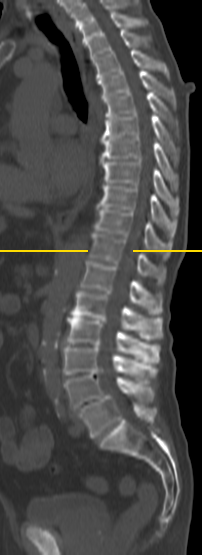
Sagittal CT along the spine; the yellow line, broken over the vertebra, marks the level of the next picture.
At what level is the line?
The slice is at T12.
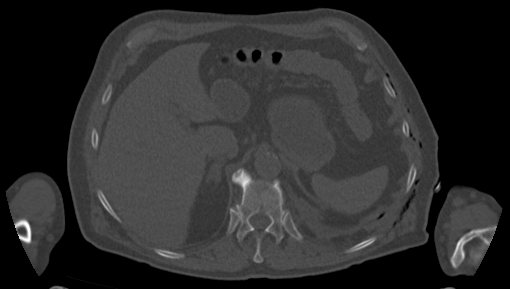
Axial CT, bone window.
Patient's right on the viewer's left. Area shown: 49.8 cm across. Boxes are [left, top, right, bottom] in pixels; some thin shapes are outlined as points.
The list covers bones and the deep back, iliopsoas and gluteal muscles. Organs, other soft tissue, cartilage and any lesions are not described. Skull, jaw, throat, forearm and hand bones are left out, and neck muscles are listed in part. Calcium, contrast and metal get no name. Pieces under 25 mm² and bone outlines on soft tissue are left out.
[{"structure": "part of T11", "location": "[254, 238, 262, 262]"}, {"structure": "T12", "location": "[232, 169, 283, 242]"}, {"structure": "left rib 8", "location": "[383, 77, 394, 97]"}, {"structure": "left rib 9", "location": "[403, 121, 408, 136]"}, {"structure": "left rib 10", "location": "[406, 166, 414, 193]"}, {"structure": "left rib 11", "location": "[345, 238, 374, 253]"}, {"structure": "left rib 12", "location": "[283, 213, 302, 239]"}, {"structure": "right rib 8", "location": "[103, 86, 111, 103]"}, {"structure": "right rib 9", "location": "[92, 129, 97, 149]"}, {"structure": "right rib 10", "location": "[98, 190, 120, 222]"}, {"structure": "right rib 11", "location": "[155, 249, 183, 257]"}, {"structure": "right rib 12", "location": "[228, 209, 238, 232]"}, {"structure": "left humerus", "location": "outline 489,226 495,226 489,243 482,245 477,239 471,240 466,246 463,260 456,267 453,266 451,257 459,239 472,229"}, {"structure": "right humerus", "location": "[15, 218, 31, 244]"}, {"structure": "left paraspinal muscles", "location": "[264, 241, 327, 266]"}, {"structure": "right paraspinal muscles", "location": "[197, 240, 251, 266]"}]